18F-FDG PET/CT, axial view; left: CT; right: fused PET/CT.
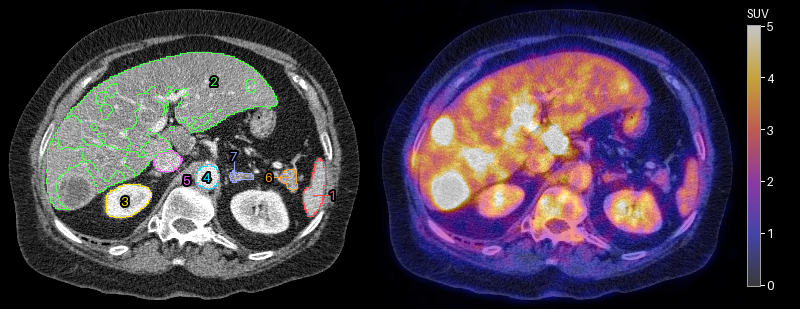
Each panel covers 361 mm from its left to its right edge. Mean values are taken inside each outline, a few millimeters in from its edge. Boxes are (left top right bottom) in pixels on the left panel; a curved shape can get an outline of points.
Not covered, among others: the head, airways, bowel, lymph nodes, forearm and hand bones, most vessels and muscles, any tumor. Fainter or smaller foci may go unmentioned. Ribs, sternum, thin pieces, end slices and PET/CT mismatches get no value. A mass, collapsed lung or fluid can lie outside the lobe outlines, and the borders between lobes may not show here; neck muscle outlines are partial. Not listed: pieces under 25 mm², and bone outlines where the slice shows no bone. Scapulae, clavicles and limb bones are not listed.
Abdomen.
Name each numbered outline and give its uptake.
1: spleen, SUVmean 2.7, similar to the liver
2: liver, SUVmean 3.0
3: right kidney, SUVmean 3.8, above the liver
4: aorta, SUVmean 3.1, similar to the liver
5: inferior vena cava, SUVmean 3.6, above the liver
6: pancreas
7: left adrenal gland
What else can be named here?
Right adrenal gland: (149 170 162 177)
Left kidney: (230 190 288 232); SUVmean 3.6, above the liver
Stomach: (250 107 276 139); SUVmean 2.8, similar to the liver
Portal and splenic vein: (150 112 166 132) and (166 89 186 103) and (272 163 280 168)
Left deep back muscles: (187 246 248 276); SUVmean 1.1
Right deep back muscles: (118 241 173 271); SUVmean 1.0
Vertebra: (158 187 213 245); SUVmean 2.9 away from the foci
Right ribs: (40 124 52 154) and (149 218 157 230) and (55 220 80 242) and (109 246 126 254)
Left ribs: (321 133 331 159) and (301 212 322 236) and (210 230 236 248) and (249 252 273 259)
On PET there is increased uptake at (243 200 255 219) and (260 209 268 221), in or next to the left kidney (brightest of these: peak above SUV 5, the top of the scale). Increased uptake in or close to the right kidney lies at (120 190 131 207) and (126 171 132 177); brightest of these: peak above SUV 5, the top of the scale.
There is a focus of increased uptake in the spine (peak above SUV 5, the top of the scale), at (167 197 186 215). Focal uptake in the spine, at (185 195 192 203): peak SUV 4.8 in this picture.
There is increased uptake at (128 90 195 155), (58 169 96 209), (85 146 123 177) and (59 117 80 146) (brightest of these: peak above SUV 5, the top of the scale).